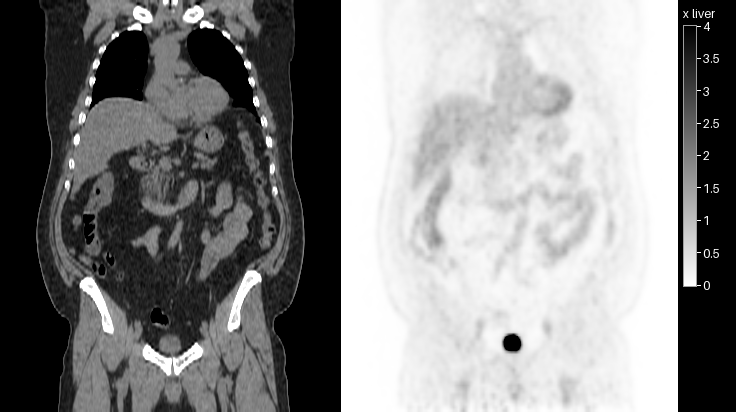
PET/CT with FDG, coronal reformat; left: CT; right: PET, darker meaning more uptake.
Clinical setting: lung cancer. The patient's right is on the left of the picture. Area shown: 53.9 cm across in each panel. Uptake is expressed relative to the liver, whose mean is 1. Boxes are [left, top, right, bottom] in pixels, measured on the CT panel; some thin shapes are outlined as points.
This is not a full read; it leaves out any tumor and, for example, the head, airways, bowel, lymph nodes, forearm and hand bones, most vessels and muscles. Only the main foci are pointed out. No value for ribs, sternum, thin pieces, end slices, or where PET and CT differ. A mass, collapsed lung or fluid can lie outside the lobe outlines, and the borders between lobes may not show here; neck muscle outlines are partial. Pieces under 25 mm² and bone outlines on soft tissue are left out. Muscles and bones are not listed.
The plane lies in the middle of the trunk.
The bladder is at [159, 334, 180, 355], peak above the display maximum of 4 x liver. The liver is at [71, 97, 176, 196], mean uptake on this slice 1.0 times the whole liver's mean. The lower lobe of the left lung is at [234, 100, 255, 114]. The lower lobe of the right lung is at [91, 94, 105, 105]. The middle lobe of the right lung is at [93, 75, 143, 99], about 0.3 x liver. The upper lobe of the left lung is at [188, 28, 251, 102], about 0.3 x liver. Upper lobe of the right lung, [97, 31, 147, 77], about 0.3 x liver. The pancreas is at [148, 162, 168, 199] and [194, 153, 215, 171], about 0.5 x liver. The stomach with its contents is at [194, 128, 223, 152], about 0.7 x liver. Left lobe of the thyroid at [169, 16, 175, 21]. Right lobe of the thyroid: [163, 16, 168, 21]. Heart muscle outline 194,78 212,78 213,81 218,81 228,97 226,108 220,114 217,114 212,121 207,121 206,124 194,124 193,121 190,121 187,118 185,106 191,109 198,119 203,119 204,115 209,115 220,105 222,97 216,87 210,86 209,83 198,83 197,86 191,86 191,81: about 1.1 x liver. Right atrium [145, 81, 184, 121]: about 0.8 x liver. Left ventricle [180, 84, 221, 118]: about 1.0 x liver. Aorta, [155, 41, 179, 90] and [168, 222, 182, 246], about 0.8 x liver. The left external iliac artery is at [202, 321, 207, 327]. Right external iliac artery at [134, 321, 139, 327]. The left external iliac or femoral vein is at [200, 325, 208, 339]. Right external iliac or femoral vein: [134, 325, 142, 339]. Portal or splenic vein at [159, 159, 172, 168] and [192, 162, 197, 168] and [140, 144, 145, 149]. Pulmonary artery [174, 62, 188, 74]: about 0.8 x liver.